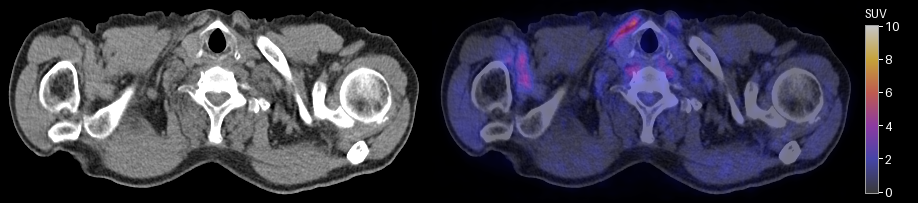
PET/CT with FDG, transverse slice; CT on the left, PET fused with CT on the right.
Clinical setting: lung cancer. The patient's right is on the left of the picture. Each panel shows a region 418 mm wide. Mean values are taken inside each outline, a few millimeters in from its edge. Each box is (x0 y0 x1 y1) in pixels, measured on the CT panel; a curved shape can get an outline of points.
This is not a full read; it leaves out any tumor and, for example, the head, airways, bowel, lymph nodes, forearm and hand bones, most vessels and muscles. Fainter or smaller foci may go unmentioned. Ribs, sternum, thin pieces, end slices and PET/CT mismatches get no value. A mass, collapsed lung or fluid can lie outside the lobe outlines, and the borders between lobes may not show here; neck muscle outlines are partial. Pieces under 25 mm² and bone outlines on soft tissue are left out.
Lower neck.
Right thyroid lobe at (186 43 199 63). The left deep back muscles (part) are at (225 112 250 143), SUVmean 1.0. Right deep back muscles (part), (179 107 205 138), SUVmean 0.8. The left clavicle is at outline 260,36 271,41 281,52 292,82 259,48 257,39 and (295 93 313 123), SUVmean 0.8. Right clavicle, (84 88 133 137), SUVmean 0.5. The left humerus is at (340 67 391 123), SUVmean 0.4. Right humerus, (38 61 79 117), SUVmean 0.5. Left scapula (310 84 358 127) and (347 141 368 164): SUVmean 0.5. Right scapula (49 117 82 142): SUVmean 0.4. Vertebrae (parts of three levels) (208 67 224 72) and outline 202,72 230,72 236,82 236,91 245,99 244,103 225,113 219,125 219,141 209,140 211,118 205,107 187,91 179,89 182,85 191,85 198,90 and (242 84 250 89) and (249 98 258 111): SUVmean 1.3. Left rib at (259 99 268 109).
There is a focus of increased uptake in the lower neck, right of the midline, in front of the spine (peak SUV 5.6 in this picture), at (177 16 207 44). A focus of increased uptake lies in the right arm or shoulder, at (85 53 98 87); peak SUV 4.1 in this picture. Focal uptake in the lower neck, right of the midline, next to the spine, at (193 64 207 76): peak SUV 3.6 in this picture. At the edge of a vertebra, degenerative change or muscle can take up FDG; infection, inflammation or a tumor can look the same.